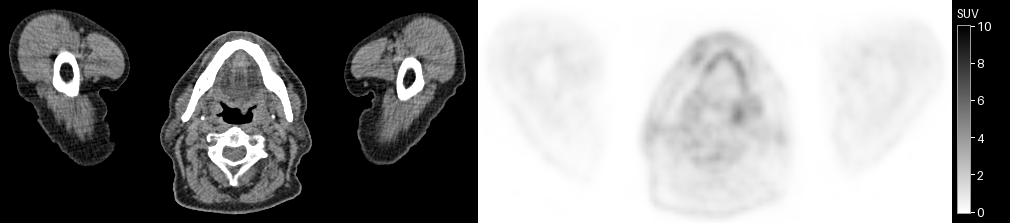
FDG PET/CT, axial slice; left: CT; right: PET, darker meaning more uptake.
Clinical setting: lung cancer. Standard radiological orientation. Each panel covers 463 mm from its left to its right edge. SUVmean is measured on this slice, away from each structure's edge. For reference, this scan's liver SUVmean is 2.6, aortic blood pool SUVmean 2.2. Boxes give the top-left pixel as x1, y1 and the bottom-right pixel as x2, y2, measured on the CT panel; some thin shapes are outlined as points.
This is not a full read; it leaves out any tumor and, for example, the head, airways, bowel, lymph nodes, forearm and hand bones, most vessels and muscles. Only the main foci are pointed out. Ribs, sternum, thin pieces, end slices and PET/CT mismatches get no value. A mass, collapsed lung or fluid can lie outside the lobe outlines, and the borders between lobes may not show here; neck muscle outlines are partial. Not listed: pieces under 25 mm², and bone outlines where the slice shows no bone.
Level of the upper cervical spine.
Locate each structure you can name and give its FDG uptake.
Left humerus x1=397 y1=56 x2=423 y2=100: SUVmean 0.6. The right humerus is at x1=53 y1=51 x2=79 y2=97, SUVmean 0.5. Cervical vertebra, x1=208 y1=127 x2=267 y2=185, SUVmean 1.8.
A focus of increased uptake lies at the level of the upper neck, left of the midline, in front of the spine, at x1=255 y1=106 x2=265 y2=122; peak SUV 4.7 in this picture. There is a focus of increased uptake at the level of the upper neck, over 4 cm in front of the spine (peak SUV 4.1 in this picture), at x1=247 y1=54 x2=254 y2=60. There is a focus of increased uptake at the level of the upper neck, over 4 cm in front of the spine, near the midline (peak SUV 4.1 in this picture), at x1=229 y1=61 x2=236 y2=69. Focal uptake at the level of the upper neck, over 4 cm in front of the spine, at x1=257 y1=62 x2=265 y2=76: peak SUV 4.0 in this picture.